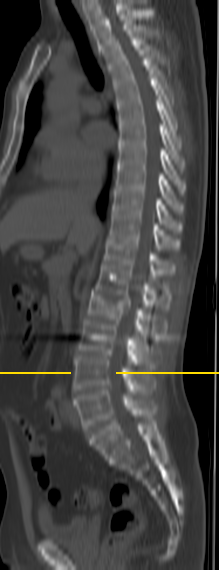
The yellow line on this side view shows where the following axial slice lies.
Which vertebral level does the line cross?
The slice is at L4.
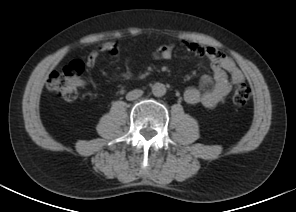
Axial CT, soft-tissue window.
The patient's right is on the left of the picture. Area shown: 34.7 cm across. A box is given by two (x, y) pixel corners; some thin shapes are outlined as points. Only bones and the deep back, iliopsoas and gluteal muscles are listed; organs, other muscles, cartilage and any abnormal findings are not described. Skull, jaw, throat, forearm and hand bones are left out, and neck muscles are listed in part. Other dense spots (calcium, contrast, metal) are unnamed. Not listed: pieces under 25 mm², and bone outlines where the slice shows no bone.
The L4 vertebra is at outline (146, 100) (159, 103) (166, 109) (166, 132) (172, 143) (159, 146) (156, 141) (152, 142) (147, 149) (144, 164) (144, 144) (141, 140) (135, 144) (124, 140) (109, 143) (129, 131) (133, 107). The left deep back muscles are at (151, 149)-(196, 183). Right deep back muscles at (94, 146)-(140, 181). Left psoas at (170, 105)-(196, 143). The right psoas is at (99, 102)-(127, 137).